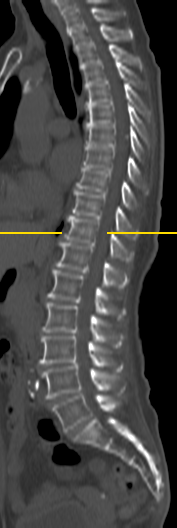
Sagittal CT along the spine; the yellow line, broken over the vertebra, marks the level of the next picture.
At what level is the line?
The slice is at T11.
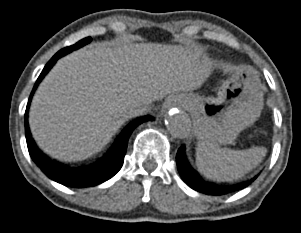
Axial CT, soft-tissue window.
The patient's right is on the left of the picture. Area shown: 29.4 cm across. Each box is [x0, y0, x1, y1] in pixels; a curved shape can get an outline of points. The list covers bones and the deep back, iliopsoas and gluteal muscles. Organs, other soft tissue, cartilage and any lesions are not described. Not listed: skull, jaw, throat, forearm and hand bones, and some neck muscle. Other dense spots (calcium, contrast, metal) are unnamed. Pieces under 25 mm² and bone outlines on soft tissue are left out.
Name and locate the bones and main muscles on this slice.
[{"structure": "part of T10", "location": "[143, 181, 150, 201]"}, {"structure": "T11 vertebra", "location": "[125, 128, 170, 183]"}, {"structure": "left 7th rib", "location": "[263, 70, 275, 87]"}, {"structure": "left 8th rib", "location": "[274, 108, 281, 124]"}, {"structure": "left 9th rib", "location": "[269, 142, 279, 167]"}, {"structure": "left 10th rib", "location": "[226, 187, 250, 201]"}, {"structure": "left 11th rib", "location": "[169, 161, 198, 197]"}, {"structure": "right 7th rib", "location": "[32, 64, 44, 80]"}, {"structure": "right 8th rib", "location": "[18, 98, 27, 113]"}, {"structure": "right 9th rib", "location": "[20, 134, 28, 160]"}, {"structure": "right 10th rib", "location": "[51, 181, 71, 192]"}, {"structure": "right 11th rib", "location": "[99, 156, 131, 187]"}, {"structure": "left deep back muscles", "location": "[151, 182, 201, 212]"}, {"structure": "right deep back muscles", "location": "[91, 181, 141, 207]"}]